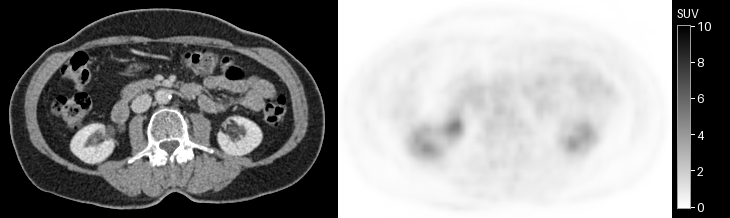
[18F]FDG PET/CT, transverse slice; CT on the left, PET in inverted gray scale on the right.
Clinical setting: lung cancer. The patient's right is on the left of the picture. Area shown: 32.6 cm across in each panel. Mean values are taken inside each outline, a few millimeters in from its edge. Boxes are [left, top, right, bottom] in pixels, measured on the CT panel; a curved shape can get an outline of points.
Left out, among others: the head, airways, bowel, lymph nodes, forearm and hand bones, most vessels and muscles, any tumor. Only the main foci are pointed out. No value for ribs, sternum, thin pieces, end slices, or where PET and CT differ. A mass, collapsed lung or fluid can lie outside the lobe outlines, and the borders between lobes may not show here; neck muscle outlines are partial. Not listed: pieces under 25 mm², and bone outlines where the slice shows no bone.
The slice passes through the abdomen.
| Structure | Location | Uptake |
|---|---|---|
| left kidney | [218, 116, 261, 155] | SUVmean 2.8 |
| right kidney | [70, 122, 113, 163] | SUVmean 2.9 |
| pancreas | [124, 79, 149, 95] | - |
| aorta | [154, 89, 170, 103] | - |
| inferior vena cava | [131, 93, 150, 112] | SUVmean 2.0 |
| left deep back muscles | [179, 155, 235, 191] | SUVmean 0.7 |
| right deep back muscles | [107, 162, 169, 194] | SUVmean 0.8 |
| left psoas | [190, 115, 209, 143] | SUVmean 0.8 |
| right psoas | [128, 116, 144, 149] | SUVmean 0.8 |
| vertebrae (parts of two levels) | outline 164,109 180,113 186,124 187,138 212,152 193,148 192,157 188,158 179,151 171,160 170,156 181,144 177,138 171,138 158,142 158,148 166,154 159,154 155,163 151,163 147,155 128,161 147,148 151,116 and [178, 153, 186, 161] and [158, 156, 166, 164] | SUVmean 1.6 |
On PET there is increased uptake at [86, 145, 91, 150] and [110, 121, 121, 132], in or next to the right kidney (brightest of these: peak SUV 5.1 in this picture).